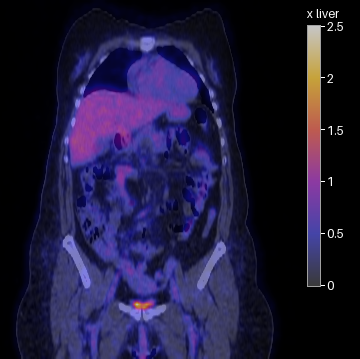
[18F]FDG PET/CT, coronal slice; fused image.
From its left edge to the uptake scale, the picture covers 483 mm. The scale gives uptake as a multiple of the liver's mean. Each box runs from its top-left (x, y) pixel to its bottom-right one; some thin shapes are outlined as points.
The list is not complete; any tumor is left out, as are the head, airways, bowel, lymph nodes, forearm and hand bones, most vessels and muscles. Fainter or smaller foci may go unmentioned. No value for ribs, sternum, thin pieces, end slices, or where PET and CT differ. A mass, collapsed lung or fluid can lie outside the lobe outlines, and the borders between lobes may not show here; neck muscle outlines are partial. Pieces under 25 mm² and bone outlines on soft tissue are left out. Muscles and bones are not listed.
The plane lies in the front part of the trunk.
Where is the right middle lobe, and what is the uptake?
At (85, 62) to (130, 93); mean uptake 0.3 times the liver's.
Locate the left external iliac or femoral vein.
At (170, 287) to (177, 299).
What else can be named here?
Right external iliac or femoral vein: (107, 284) to (115, 299)
Left external iliac or femoral artery: (171, 281) to (176, 286)
Left ventricle: (173, 78) to (194, 99); mean uptake 0.6 times the liver's
Stomach: (166, 103) to (190, 121); mean uptake 0.7 times the liver's
Right upper lobe: (106, 50) to (135, 61)
Right external iliac artery: (112, 275) to (117, 283)
Gallbladder: (92, 140) to (108, 155); mean uptake 0.6 times the liver's
Right common iliac artery: (137, 215) to (139, 218)
Left upper lobe: outline (167, 47) (178, 50) (188, 62) (190, 68) (194, 69) (196, 77) (199, 78) (207, 91) (211, 108) (210, 105) (202, 102) (202, 94) (200, 93) (200, 87) (197, 86) (196, 78) (185, 68) (180, 68) (179, 65) (176, 65) (175, 61) (171, 61) (170, 58) (165, 58) (162, 55) (160, 50) (166, 50)
Liver: (69, 91) to (170, 168); mean uptake on this slice 0.9 times the whole liver's mean
Pancreas: (125, 125) to (162, 155); mean uptake 0.5 times the liver's
Urinary bladder: (130, 300) to (153, 308); peak uptake 2.4 times the liver's mean
Myocardium: (166, 72) to (197, 102)
Right ventricle: (138, 59) to (176, 102); mean uptake 0.7 times the liver's
On PET there is increased uptake at (136, 303) to (138, 305), in or next to the urinary bladder (peak uptake 2.4 times the liver's mean).